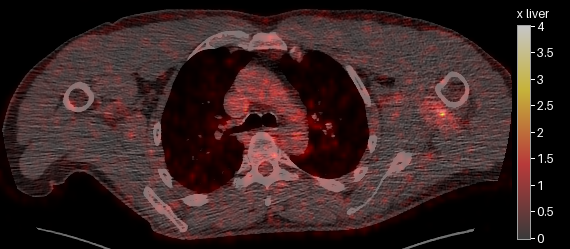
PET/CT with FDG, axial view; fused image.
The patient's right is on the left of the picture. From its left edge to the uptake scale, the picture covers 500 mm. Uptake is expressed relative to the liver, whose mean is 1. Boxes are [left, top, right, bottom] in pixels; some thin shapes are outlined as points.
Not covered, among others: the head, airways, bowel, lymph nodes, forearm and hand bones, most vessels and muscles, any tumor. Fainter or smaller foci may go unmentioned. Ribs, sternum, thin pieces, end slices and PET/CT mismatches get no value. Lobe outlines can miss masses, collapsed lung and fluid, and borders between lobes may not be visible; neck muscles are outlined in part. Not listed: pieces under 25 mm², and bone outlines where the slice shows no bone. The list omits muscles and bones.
Thoracic level.
On this slice:
Left lower lobe: [292, 145, 352, 178]; mean uptake 0.3 times the liver's
Right lower lobe: [176, 145, 243, 192]; mean uptake 0.3 times the liver's
Left upper lobe: [284, 56, 367, 167]; mean uptake 0.3 times the liver's
Right upper lobe: [163, 48, 251, 178]; mean uptake 0.2 times the liver's
Aorta: [238, 67, 307, 153]; mean uptake 0.9 times the liver's